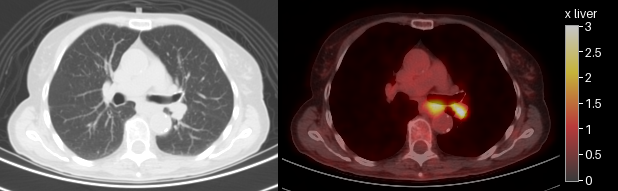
PET/CT with FDG, transverse slice (lung window); left: CT; right: fused PET/CT.
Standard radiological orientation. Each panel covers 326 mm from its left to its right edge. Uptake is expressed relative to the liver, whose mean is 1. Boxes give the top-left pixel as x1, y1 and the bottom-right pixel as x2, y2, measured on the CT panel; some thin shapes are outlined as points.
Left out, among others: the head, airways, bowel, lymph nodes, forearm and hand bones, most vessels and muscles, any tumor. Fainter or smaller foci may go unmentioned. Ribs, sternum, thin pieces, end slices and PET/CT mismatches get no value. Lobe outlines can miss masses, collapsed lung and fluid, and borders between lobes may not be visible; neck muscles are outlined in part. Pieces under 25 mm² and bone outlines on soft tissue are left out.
Chest.
Left lower lobe x1=155 y1=110 x2=227 y2=155: mean uptake 0.2 times the liver's. The right lower lobe is at x1=49 y1=100 x2=135 y2=159, mean uptake 0.2 times the liver's. Right middle lobe: x1=67 y1=97 x2=74 y2=103. The left upper lobe is at x1=140 y1=26 x2=232 y2=122, mean uptake 0.2 times the liver's. The right upper lobe is at x1=48 y1=23 x2=138 y2=108, mean uptake 0.2 times the liver's. The aorta is at x1=122 y1=49 x2=147 y2=75 and x1=150 y1=111 x2=170 y2=133, mean uptake 0.7 times the liver's. Pulmonary artery, x1=114 y1=62 x2=167 y2=94 and x1=175 y1=103 x2=184 y2=114, mean uptake 0.7 times the liver's outside the focus. Left deep back muscles: x1=142 y1=160 x2=168 y2=173. Right deep back muscles: x1=111 y1=160 x2=134 y2=173. Left scapula: x1=209 y1=129 x2=250 y2=157. Right scapula: x1=27 y1=131 x2=67 y2=160. Sternum at x1=129 y1=19 x2=151 y2=29. The vertebra is at x1=117 y1=119 x2=155 y2=164, mean uptake 0.8 times the liver's. Right ribs at x1=54 y1=51 x2=63 y2=69 and x1=43 y1=84 x2=48 y2=100 and x1=44 y1=112 x2=49 y2=127 and x1=53 y1=135 x2=63 y2=150 and x1=74 y1=157 x2=92 y2=165. Left ribs: x1=216 y1=55 x2=225 y2=70 and x1=231 y1=83 x2=237 y2=96 and x1=233 y1=107 x2=237 y2=118 and x1=223 y1=127 x2=230 y2=139 and x1=195 y1=147 x2=212 y2=159.
There is a focus of increased uptake at the edge of the pulmonary artery (peak above 3 times the liver's mean, the top of the scale), at x1=166 y1=101 x2=184 y2=118. There is a focus of increased uptake in the chest, left of the midline, next to the aorta (peak uptake 2.8 times the liver's mean), at x1=142 y1=99 x2=164 y2=113.